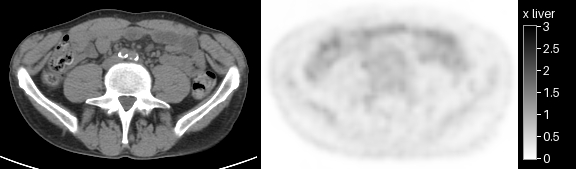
[18F]FDG PET/CT, transverse slice; CT on the left, PET in inverted gray scale on the right.
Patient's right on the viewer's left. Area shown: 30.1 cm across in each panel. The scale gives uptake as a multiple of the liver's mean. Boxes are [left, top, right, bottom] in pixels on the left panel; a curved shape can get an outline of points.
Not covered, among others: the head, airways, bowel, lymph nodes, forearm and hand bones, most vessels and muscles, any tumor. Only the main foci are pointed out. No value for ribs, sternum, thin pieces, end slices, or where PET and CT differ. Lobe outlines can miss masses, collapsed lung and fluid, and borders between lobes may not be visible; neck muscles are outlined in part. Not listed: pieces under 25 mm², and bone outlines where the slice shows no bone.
Lower abdomen, at the iliac crests.
Structures:
- Left common iliac artery: [128, 51, 137, 60]
- Right common iliac artery: [118, 49, 128, 58]
- Left deep back muscles: [132, 121, 173, 154]; mean uptake 0.3 times the liver's
- Right deep back muscles: [79, 115, 121, 152]; mean uptake 0.3 times the liver's
- Left gluteus medius: outline 221,103 225,103 225,106 214,119 202,128 193,129
- Right gluteus medius: [34, 103, 62, 127]
- Left psoas: [154, 65, 187, 100]; mean uptake 0.3 times the liver's
- Right psoas: [64, 64, 102, 101]; mean uptake 0.4 times the liver's
- Left ilium: outline 233,67 238,71 237,86 178,135 175,132 178,121 205,104 217,92; mean uptake 0.5 times the liver's
- Right ilium: outline 20,68 26,71 37,90 47,100 75,118 74,132 20,86 17,75; mean uptake 0.5 times the liver's
- Vertebrae (parts of two levels): outline 118,64 134,64 143,68 149,76 149,93 168,105 167,108 156,106 150,110 135,107 128,123 126,142 123,142 123,124 119,109 115,106 102,108 86,102 106,93 105,77 and [110, 107, 116, 111]; mean uptake 0.7 times the liver's